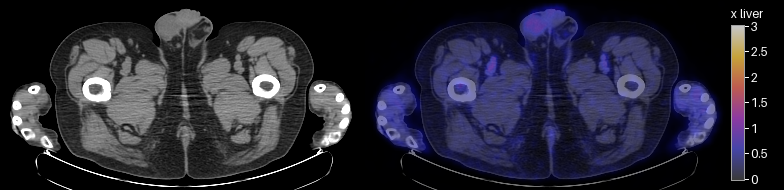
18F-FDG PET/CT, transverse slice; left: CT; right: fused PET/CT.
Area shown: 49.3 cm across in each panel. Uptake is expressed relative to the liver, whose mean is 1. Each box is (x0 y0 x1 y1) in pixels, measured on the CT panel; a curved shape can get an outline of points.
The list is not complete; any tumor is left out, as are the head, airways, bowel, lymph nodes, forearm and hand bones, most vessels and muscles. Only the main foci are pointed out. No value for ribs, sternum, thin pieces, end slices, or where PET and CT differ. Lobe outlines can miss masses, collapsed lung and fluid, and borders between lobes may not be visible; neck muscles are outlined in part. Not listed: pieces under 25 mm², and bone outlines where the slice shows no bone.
Level of the upper thighs, below the pelvic bones.
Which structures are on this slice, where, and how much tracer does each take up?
The left gluteus maximus is at outline 269,109 274,109 279,119 274,142 252,158 237,160 254,145, about 0.2 x liver. Right gluteus maximus (81 114 142 164): about 0.3 x liver. Left femur, (252 74 279 97), about 0.3 x liver. The right femur is at (83 77 110 101), about 0.4 x liver.